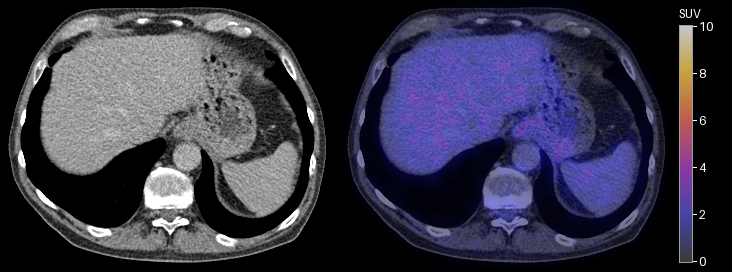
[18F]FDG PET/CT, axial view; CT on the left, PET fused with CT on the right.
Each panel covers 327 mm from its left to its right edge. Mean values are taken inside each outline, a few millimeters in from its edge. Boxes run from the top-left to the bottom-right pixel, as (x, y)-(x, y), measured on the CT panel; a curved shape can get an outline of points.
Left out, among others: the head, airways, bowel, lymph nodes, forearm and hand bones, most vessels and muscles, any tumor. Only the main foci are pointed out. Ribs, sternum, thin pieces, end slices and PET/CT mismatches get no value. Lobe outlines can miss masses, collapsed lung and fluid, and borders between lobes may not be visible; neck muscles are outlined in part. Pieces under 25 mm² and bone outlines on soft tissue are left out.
Level of the lung bases and upper abdomen.
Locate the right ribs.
At (34, 62)-(45, 83) and (20, 110)-(25, 124) and (19, 150)-(24, 166) and (36, 188)-(55, 207) and (86, 225)-(109, 235).
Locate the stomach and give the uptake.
At (188, 43)-(256, 158); SUVmean 1.7.
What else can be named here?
Right lower lobe: outline (45, 70) (48, 70) (48, 79) (38, 104) (36, 141) (48, 166) (63, 176) (73, 179) (98, 176) (126, 151) (154, 140) (164, 142) (161, 153) (145, 174) (138, 206) (122, 223) (102, 226) (83, 221) (54, 203) (29, 178) (22, 149) (22, 130) (29, 97) and (49, 54)-(56, 62); SUVmean 0.3
Right deep back muscles: (116, 230)-(164, 249); SUVmean 0.7
Left lower lobe: outline (277, 63) (281, 63) (301, 94) (312, 127) (306, 189) (295, 209) (270, 229) (249, 236) (228, 235) (206, 221) (196, 198) (196, 182) (203, 169) (202, 153) (209, 159) (212, 170) (213, 198) (223, 211) (239, 219) (259, 220) (273, 216) (293, 198) (299, 187) (305, 159) (305, 133) (290, 97) (268, 73); SUVmean 0.4
Aorta: (173, 142)-(201, 170); SUVmean 1.4
Liver: (40, 33)-(204, 175); SUVmean 2.1
Spleen: (222, 142)-(296, 215); SUVmean 1.8
Left ribs: (282, 56)-(295, 79) and (307, 108)-(313, 121) and (310, 153)-(315, 173) and (279, 208)-(298, 229) and (217, 234)-(236, 246)
Inferior vena cava: (122, 124)-(147, 143); SUVmean 1.7
Left upper lobe: (268, 53)-(279, 62)
Vertebrae (parts of two levels): (151, 168)-(185, 178) and (146, 193)-(190, 207) and (153, 219)-(187, 233)
Left deep back muscles: (174, 228)-(219, 252); SUVmean 0.7